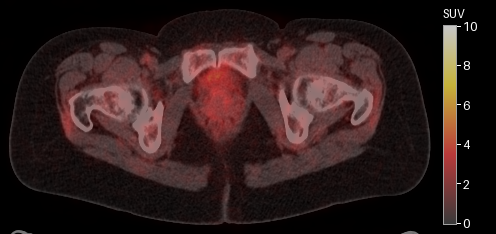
FDG PET/CT, axial slice; fused image.
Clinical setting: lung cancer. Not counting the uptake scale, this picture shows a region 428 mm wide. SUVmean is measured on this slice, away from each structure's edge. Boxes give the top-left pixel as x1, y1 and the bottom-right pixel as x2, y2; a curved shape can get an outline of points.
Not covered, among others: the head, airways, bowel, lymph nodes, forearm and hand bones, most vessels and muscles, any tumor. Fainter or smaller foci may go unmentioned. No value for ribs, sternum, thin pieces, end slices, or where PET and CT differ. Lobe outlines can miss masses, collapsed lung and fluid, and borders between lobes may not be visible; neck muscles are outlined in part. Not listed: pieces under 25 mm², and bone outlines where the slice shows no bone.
Pelvis.
| Structure | Location | Uptake |
|---|---|---|
| bladder | x1=198 y1=68 x2=238 y2=91 | SUV up to 4.3 here |
| right femoral artery | x1=140 y1=55 x2=149 y2=62 | - |
| left femoral vein | x1=277 y1=49 x2=287 y2=58 | - |
| right femoral vein | x1=148 y1=58 x2=155 y2=65 | - |
| left gluteus maximus | outline 363,126 372,127 372,131 353,154 306,174 269,185 251,185 248,172 256,164 299,152 345,130 | mean SUV 0.7 |
| right gluteus maximus | outline 71,130 113,139 146,161 181,164 201,170 204,183 198,188 182,188 129,171 83,151 69,135 | mean SUV 0.7 |
| left iliopsoas muscle | x1=294 y1=46 x2=335 y2=72 | mean SUV 1.0 |
| right iliopsoas muscle | x1=108 y1=58 x2=139 y2=77 | mean SUV 1.0 |
| left acetabulum and ischium | x1=279 y1=90 x2=312 y2=143 | mean SUV 1.3 |
| left pubis | x1=219 y1=46 x2=258 y2=77 | mean SUV 1.7 |
| right acetabulum and ischium | x1=133 y1=103 x2=162 y2=152 | mean SUV 1.5 |
| right pubis | x1=180 y1=49 x2=215 y2=82 | mean SUV 1.8 |
| left femur | x1=292 y1=73 x2=372 y2=123 | mean SUV 1.1 |
| right femur | x1=69 y1=83 x2=148 y2=130 | mean SUV 1.1 |